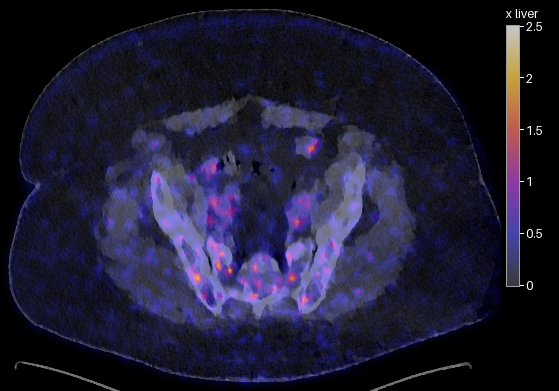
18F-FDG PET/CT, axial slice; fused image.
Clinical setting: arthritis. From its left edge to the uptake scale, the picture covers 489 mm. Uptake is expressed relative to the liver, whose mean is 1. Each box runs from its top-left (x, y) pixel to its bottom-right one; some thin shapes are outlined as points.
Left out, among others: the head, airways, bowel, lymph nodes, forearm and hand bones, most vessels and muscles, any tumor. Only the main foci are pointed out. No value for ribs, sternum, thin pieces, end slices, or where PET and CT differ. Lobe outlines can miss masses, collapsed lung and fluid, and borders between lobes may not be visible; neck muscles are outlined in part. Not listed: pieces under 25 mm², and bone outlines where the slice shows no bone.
Pelvis.
Left iliac artery at (297, 183) to (306, 194). The right iliac artery is at (209, 190) to (217, 201). Left iliac vein: (292, 195) to (305, 218). The right iliac vein is at (213, 198) to (228, 215). Left deep back muscles, (272, 302) to (294, 317), mean uptake 0.4 times the liver's. Right deep back muscles (226, 301) to (252, 320): mean uptake 0.3 times the liver's. Left gluteus maximus, (323, 265) to (397, 315), mean uptake 0.2 times the liver's. Right gluteus maximus (106, 262) to (205, 324): mean uptake 0.2 times the liver's. The left gluteus medius is at (337, 179) to (409, 274), mean uptake 0.2 times the liver's. Right gluteus medius, (103, 187) to (182, 275), mean uptake 0.2 times the liver's. Left gluteus minimus (358, 171) to (388, 232): mean uptake 0.2 times the liver's. The right gluteus minimus is at (133, 176) to (168, 243), mean uptake 0.3 times the liver's. Left iliopsoas, (301, 150) to (359, 227), mean uptake 0.2 times the liver's. Right iliopsoas (153, 156) to (205, 227): mean uptake 0.2 times the liver's. Left ilium outline (359, 166) (364, 169) (361, 213) (339, 244) (323, 299) (315, 308) (304, 312) (301, 309) (302, 296) (317, 248) (317, 230) (336, 216) (348, 178): mean uptake 0.4 times the liver's. Right ilium, outline (155, 172) (164, 177) (178, 216) (203, 240) (209, 272) (217, 287) (220, 303) (217, 312) (211, 311) (199, 299) (175, 243) (156, 220) (152, 193), mean uptake 0.5 times the liver's. The sacrum is at (207, 240) to (312, 317), mean uptake 0.6 times the liver's.